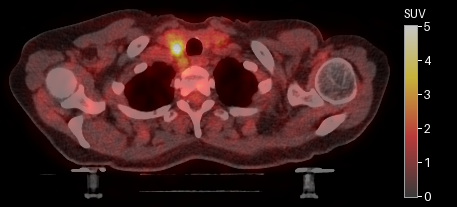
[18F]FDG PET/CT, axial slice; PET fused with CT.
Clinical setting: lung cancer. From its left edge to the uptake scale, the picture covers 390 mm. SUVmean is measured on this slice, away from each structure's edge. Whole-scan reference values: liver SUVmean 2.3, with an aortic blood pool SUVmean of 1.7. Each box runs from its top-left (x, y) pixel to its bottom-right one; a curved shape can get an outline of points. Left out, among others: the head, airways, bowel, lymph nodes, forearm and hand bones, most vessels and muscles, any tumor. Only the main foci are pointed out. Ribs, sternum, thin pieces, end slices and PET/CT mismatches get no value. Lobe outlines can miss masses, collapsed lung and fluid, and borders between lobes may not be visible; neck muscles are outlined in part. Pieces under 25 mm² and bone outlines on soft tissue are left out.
Lower neck and top of the chest.
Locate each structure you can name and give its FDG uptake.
[{"structure": "upper lobe of the left lung", "location": "(215, 60) to (255, 103)", "uptake": "mean SUV 0.4, well below the liver"}, {"structure": "upper lobe of the right lung", "location": "(127, 64) to (172, 110)", "uptake": "mean SUV 0.5, well below the liver"}, {"structure": "left lobe of the thyroid", "location": "(194, 30) to (210, 49)"}, {"structure": "right lobe of the thyroid", "location": "(178, 31) to (193, 47)"}, {"structure": "left paraspinal muscles", "location": "(202, 114) to (228, 137)", "uptake": "mean SUV 1.0"}, {"structure": "right paraspinal muscles", "location": "(164, 112) to (191, 137)", "uptake": "mean SUV 1.0"}, {"structure": "left clavicle", "location": "(252, 42) to (276, 77)", "uptake": "mean SUV 0.5"}, {"structure": "right clavicle", "location": "(127, 37) to (147, 59)"}, {"structure": "left humerus", "location": "(315, 58) to (356, 106)", "uptake": "mean SUV 0.4"}, {"structure": "right humerus", "location": "(45, 66) to (80, 101)", "uptake": "mean SUV 0.5"}, {"structure": "left scapula", "location": "(287, 83) to (324, 106) and (317, 112) to (346, 134)", "uptake": "mean SUV 0.7"}, {"structure": "right scapula", "location": "outline (80, 85) (89, 98) (105, 100) (101, 111) (88, 113) (82, 119) (81, 132) (87, 146) (83, 146) (68, 127) (68, 122) (78, 112) (60, 103)", "uptake": "mean SUV 0.9"}, {"structure": "vertebrae (parts of three levels)", "location": "(181, 66) to (208, 77) and (181, 80) to (209, 94) and outline (181, 100) (195, 111) (200, 109) (206, 101) (211, 100) (214, 103) (200, 115) (198, 120) (200, 136) (195, 134) (192, 117) (178, 105) (178, 101) and (215, 109) to (228, 119) and (164, 111) to (175, 120)"}, {"structure": "right ribs", "location": "(135, 63) to (146, 73) and (174, 80) to (178, 87) and (113, 83) to (123, 93) and (119, 106) to (167, 117)"}, {"structure": "left ribs", "location": "(244, 61) to (255, 71) and (210, 80) to (214, 86) and (258, 80) to (269, 93) and (232, 107) to (255, 114)"}]
A focus of increased uptake lies in the lower neck or upper chest, right of the midline, next to the right lobe of the thyroid, at (170, 41) to (182, 56); peak above the display maximum of SUV 5.